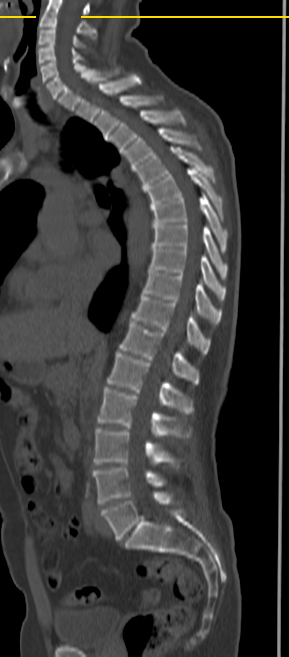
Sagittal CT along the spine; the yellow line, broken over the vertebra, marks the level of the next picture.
The line runs through the body of C2.
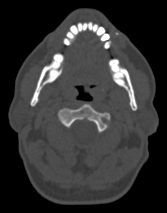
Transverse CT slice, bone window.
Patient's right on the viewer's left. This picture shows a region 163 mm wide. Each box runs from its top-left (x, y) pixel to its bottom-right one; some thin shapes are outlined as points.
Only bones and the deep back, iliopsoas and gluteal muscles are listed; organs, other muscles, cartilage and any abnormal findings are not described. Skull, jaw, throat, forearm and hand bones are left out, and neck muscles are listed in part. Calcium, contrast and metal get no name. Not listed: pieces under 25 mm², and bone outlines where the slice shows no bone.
On this slice:
C2: (58, 105) to (109, 132)